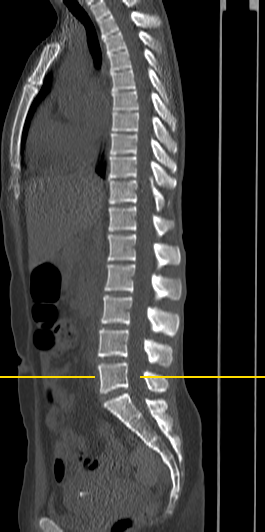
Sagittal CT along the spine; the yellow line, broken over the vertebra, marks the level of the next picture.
The slice is at L5.
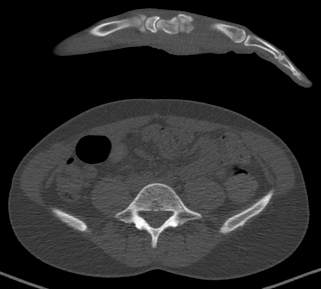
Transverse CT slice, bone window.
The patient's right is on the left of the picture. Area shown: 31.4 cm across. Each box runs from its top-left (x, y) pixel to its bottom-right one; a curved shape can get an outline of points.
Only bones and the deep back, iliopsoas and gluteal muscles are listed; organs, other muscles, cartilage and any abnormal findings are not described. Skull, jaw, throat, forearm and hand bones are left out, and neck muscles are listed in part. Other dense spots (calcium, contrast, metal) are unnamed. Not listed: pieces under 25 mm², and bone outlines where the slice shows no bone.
Anatomy:
L5: outline (153, 183) (172, 187) (187, 209) (201, 215) (198, 219) (185, 220) (181, 225) (163, 228) (153, 247) (153, 237) (146, 228) (137, 228) (133, 222) (114, 217) (130, 205) (143, 187)
Left iliac bone: outline (271, 191) (269, 202) (258, 214) (227, 233) (220, 231) (228, 218) (252, 206)
Right iliac bone: (53, 209) to (87, 231)
Left paraspinal muscles: (160, 229) to (216, 265)
Right paraspinal muscles: (94, 226) to (150, 263)
Left psoas muscle: (183, 178) to (221, 210)
Right psoas muscle: (91, 177) to (130, 211)